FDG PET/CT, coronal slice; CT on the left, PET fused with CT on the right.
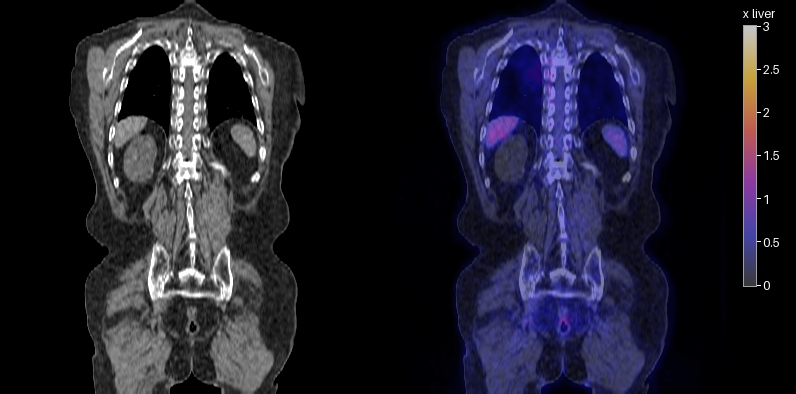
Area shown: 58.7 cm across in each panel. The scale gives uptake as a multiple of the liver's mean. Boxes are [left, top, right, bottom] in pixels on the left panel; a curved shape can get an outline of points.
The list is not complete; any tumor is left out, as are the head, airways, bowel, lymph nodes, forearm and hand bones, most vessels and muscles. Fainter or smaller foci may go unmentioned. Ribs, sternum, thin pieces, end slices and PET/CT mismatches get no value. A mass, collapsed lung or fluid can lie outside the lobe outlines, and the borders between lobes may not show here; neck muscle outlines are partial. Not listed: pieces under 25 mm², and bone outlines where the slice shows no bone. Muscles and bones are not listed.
The plane lies in the back part of the trunk.
[{"structure": "liver", "location": "[115, 116, 146, 146]", "uptake": "mean uptake on this slice 1.0 times the whole liver's mean"}, {"structure": "left lower lobe", "location": "[207, 53, 255, 127]", "uptake": "mean uptake 0.4 times the liver's"}, {"structure": "right lower lobe", "location": "[119, 53, 169, 133]", "uptake": "mean uptake 0.4 times the liver's"}, {"structure": "right upper lobe", "location": "[135, 47, 162, 68]"}, {"structure": "spleen", "location": "[231, 125, 256, 155]", "uptake": "mean uptake 0.7 times the liver's"}]